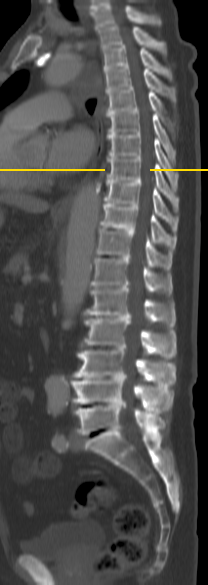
Sagittal CT along the spine; the yellow line, broken over the vertebra, marks the level of the next picture.
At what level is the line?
The line runs through the body of T8.
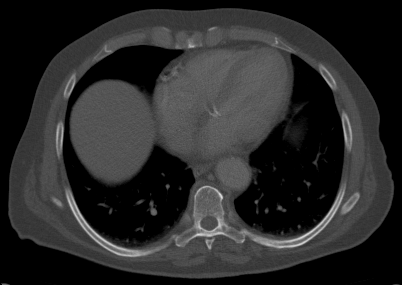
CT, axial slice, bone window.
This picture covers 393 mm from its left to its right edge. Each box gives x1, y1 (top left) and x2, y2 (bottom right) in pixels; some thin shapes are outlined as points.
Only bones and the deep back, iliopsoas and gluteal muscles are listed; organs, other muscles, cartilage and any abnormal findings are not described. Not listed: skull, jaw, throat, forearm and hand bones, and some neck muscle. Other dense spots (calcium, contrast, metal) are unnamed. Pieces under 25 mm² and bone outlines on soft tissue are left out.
Anatomy:
- Part of T7: x1=205 y1=239 x2=214 y2=248
- T8: outline 201,186 212,186 220,192 223,221 241,232 243,241 236,242 218,233 198,235 184,245 176,245 176,237 195,224 195,194
- Left rib 5: x1=271 y1=37 x2=295 y2=51
- Left rib 6: x1=319 y1=65 x2=337 y2=90
- Left rib 7: x1=342 y1=112 x2=351 y2=151
- Left rib 8: outline 344,183 343,196 334,215 303,244 273,247 253,241 240,230 241,227 270,240 297,239 325,218 and x1=229 y1=213 x2=236 y2=224
- Right rib 5: x1=93 y1=45 x2=110 y2=59
- Right rib 6: x1=64 y1=74 x2=75 y2=98
- Right rib 7: x1=56 y1=122 x2=63 y2=158
- Right rib 8: outline 67,189 89,227 119,248 152,249 177,235 166,247 147,255 118,255 88,235 71,210 and x1=184 y1=215 x2=190 y2=226
- Sternum: x1=176 y1=36 x2=201 y2=47
- Left scapula: x1=341 y1=193 x2=359 y2=213
- Right scapula: x1=53 y1=198 x2=61 y2=206
- Left paraspinal muscles: x1=215 y1=239 x2=254 y2=256
- Right paraspinal muscles: x1=167 y1=240 x2=204 y2=259